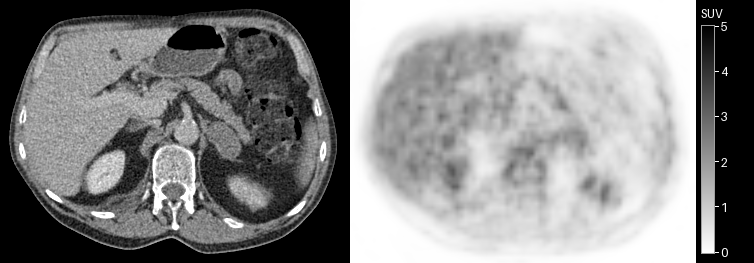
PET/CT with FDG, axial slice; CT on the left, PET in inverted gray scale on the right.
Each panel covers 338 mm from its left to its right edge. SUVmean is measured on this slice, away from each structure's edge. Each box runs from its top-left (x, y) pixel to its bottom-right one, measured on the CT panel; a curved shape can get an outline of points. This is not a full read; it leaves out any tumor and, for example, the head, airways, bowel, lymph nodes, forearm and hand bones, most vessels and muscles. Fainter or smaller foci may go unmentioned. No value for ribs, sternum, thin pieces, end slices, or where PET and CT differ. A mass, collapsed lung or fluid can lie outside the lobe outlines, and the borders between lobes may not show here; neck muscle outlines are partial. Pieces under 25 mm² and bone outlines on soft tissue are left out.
The slice passes through the abdomen.
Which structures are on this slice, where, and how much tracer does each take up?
The right adrenal gland is at (126, 125) to (139, 132). Left kidney, (229, 178) to (266, 207), SUVmean about 2.1. Right kidney, (84, 150) to (125, 193), SUVmean about 2.3. Liver, (24, 28) to (176, 195), SUVmean about 2.0. Pancreas, outline (181, 78) (203, 82) (221, 102) (228, 102) (242, 121) (248, 137) (241, 138) (231, 124) (204, 109) (186, 87) (160, 97) (144, 97) (154, 82), SUVmean about 1.7. The spleen is at (300, 130) to (317, 184). The stomach is at (140, 25) to (225, 77), SUVmean about 0.8. Aorta (174, 119) to (199, 144): SUVmean about 1.6. The inferior vena cava is at (134, 116) to (160, 127). Portal and splenic vein (89, 88) to (176, 115): SUVmean about 1.8. The left deep back muscles are at (181, 210) to (243, 240), SUVmean about 0.8. The right deep back muscles are at (104, 210) to (166, 234), SUVmean about 0.8. Vertebrae (parts of two levels), (152, 145) to (194, 213) and (172, 208) to (177, 229), SUVmean about 2.0. The right ribs are at (20, 107) to (25, 121) and (20, 144) to (25, 157) and (46, 190) to (60, 201) and (92, 211) to (113, 217). Left ribs: (314, 99) to (320, 115) and (320, 141) to (325, 160) and (289, 201) to (305, 215) and (224, 219) to (243, 227).